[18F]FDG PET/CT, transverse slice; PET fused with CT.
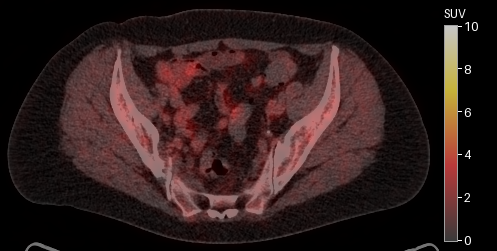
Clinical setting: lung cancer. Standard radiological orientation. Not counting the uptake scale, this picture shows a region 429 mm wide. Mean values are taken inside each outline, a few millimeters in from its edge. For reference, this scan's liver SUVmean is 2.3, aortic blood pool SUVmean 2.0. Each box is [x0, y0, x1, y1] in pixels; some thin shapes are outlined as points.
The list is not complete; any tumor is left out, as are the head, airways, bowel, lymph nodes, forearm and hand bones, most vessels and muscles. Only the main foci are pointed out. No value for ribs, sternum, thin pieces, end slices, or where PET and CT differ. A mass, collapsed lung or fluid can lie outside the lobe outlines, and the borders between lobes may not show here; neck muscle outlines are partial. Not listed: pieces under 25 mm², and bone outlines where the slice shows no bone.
Pelvic level.
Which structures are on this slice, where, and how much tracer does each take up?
| Structure | Location | Uptake |
|---|---|---|
| right external iliac artery | [170, 85, 176, 92] | - |
| left external iliac vein | [270, 99, 284, 115] | - |
| right external iliac vein | [170, 93, 181, 107] | - |
| left gluteus maximus | outline 361,151 371,154 371,163 362,172 291,206 275,209 276,202 310,173 | SUVmean about 0.8 |
| right gluteus maximus | outline 65,137 92,145 120,160 165,194 180,215 170,215 79,167 62,147 | SUVmean about 0.8 |
| left gluteus medius | outline 353,62 362,65 377,94 382,108 380,132 371,143 341,150 310,164 316,148 351,119 358,109 | SUVmean about 1.0 |
| right gluteus medius | outline 93,54 100,57 100,64 89,88 89,106 101,123 134,151 135,159 125,158 89,139 76,138 65,132 62,126 62,110 73,73 82,60 | SUVmean about 0.9 |
| left gluteus minimus | [324, 57, 355, 133] | SUVmean about 1.0 |
| right gluteus minimus | [92, 54, 123, 133] | SUVmean about 0.9 |
| left iliopsoas | [282, 53, 331, 118] | SUVmean about 0.9 |
| right iliopsoas | [122, 59, 166, 116] | SUVmean about 1.1 |
| left ilium | outline 332,47 338,50 340,93 337,110 315,139 303,163 280,189 275,190 273,156 276,145 281,144 292,125 314,110 323,98 332,66 | SUVmean about 1.8 |
| right ilium | outline 118,50 126,92 157,130 158,156 163,160 165,170 169,168 171,173 168,187 166,179 156,176 144,163 113,110 110,87 | SUVmean about 1.6 |
| sacrum | [244, 154, 272, 213] and [172, 179, 201, 216] and [202, 193, 237, 218] | SUVmean about 1.4 |